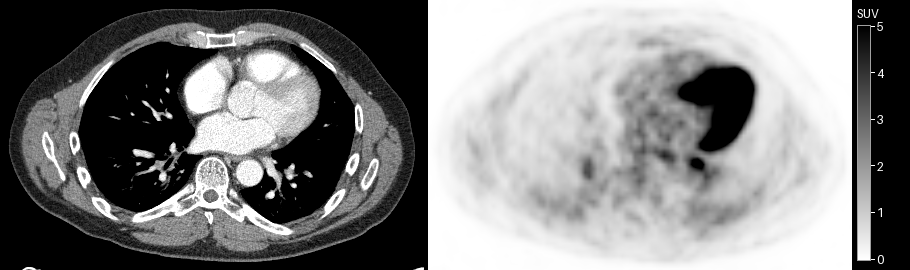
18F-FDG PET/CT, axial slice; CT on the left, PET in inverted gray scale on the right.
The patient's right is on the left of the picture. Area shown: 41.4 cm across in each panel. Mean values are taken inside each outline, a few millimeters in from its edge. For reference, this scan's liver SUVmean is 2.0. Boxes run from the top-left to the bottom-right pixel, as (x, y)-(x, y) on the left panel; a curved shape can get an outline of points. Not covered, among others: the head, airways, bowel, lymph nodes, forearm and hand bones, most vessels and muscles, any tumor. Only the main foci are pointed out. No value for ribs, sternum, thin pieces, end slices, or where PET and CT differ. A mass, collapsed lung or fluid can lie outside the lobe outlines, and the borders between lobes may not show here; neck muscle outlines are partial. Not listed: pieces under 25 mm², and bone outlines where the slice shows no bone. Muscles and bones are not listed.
The slice passes through the chest.
[{"structure": "left lower lobe", "location": "(241, 155)-(345, 223)", "uptake": "SUVmean 1.2, below the liver"}, {"structure": "right lower lobe", "location": "(81, 125)-(197, 211)", "uptake": "SUVmean 1.1, below the liver"}, {"structure": "right middle lobe", "location": "(79, 42)-(212, 138)", "uptake": "SUVmean 0.7, well below the liver"}, {"structure": "left upper lobe", "location": "(287, 45)-(354, 158)", "uptake": "SUVmean 0.7, well below the liver"}, {"structure": "myocardium", "location": "outline (300, 72) (312, 76) (319, 84) (322, 93) (319, 112) (299, 135) (289, 140) (276, 140) (275, 133) (294, 124) (306, 111) (307, 92) (303, 87) (295, 87) (279, 100) (266, 101) (252, 90)", "uptake": "above SUV 5, the top of the scale"}, {"structure": "left atrium", "location": "(200, 116)-(272, 152)", "uptake": "SUVmean 2.4, above the liver"}, {"structure": "right atrium", "location": "(184, 64)-(226, 115)", "uptake": "SUVmean 1.9, similar to the liver"}, {"structure": "left ventricle", "location": "(249, 87)-(308, 134)", "uptake": "SUVmean 4.7, well above the liver"}, {"structure": "right ventricle", "location": "(220, 48)-(300, 89)", "uptake": "SUVmean 2.5, above the liver"}, {"structure": "aorta", "location": "(236, 159)-(262, 186) and (227, 92)-(245, 115)", "uptake": "SUVmean 2.0, similar to the liver"}]
A focus of increased uptake lies in the chest, left of the midline, next to the left lower lobe and the aorta, at (258, 154)-(289, 186); peak above SUV 5, the top of the scale. There is a focus of increased uptake in the chest, right of the midline, next to the right lower lobe (peak SUV 3.5 in this picture), at (155, 159)-(164, 178).